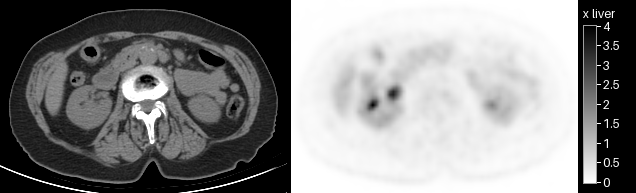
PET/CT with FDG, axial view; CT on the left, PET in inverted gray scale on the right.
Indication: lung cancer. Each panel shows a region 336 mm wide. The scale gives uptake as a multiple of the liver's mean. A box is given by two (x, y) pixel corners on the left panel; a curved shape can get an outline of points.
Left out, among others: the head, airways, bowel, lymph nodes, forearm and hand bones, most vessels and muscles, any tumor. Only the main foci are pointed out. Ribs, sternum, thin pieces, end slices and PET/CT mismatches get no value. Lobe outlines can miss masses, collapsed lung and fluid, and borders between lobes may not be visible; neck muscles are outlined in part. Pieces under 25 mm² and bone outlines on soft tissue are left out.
The slice passes through the abdomen.
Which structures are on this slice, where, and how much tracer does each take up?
| Structure | Location | Uptake |
|---|---|---|
| left kidney | (187, 95)-(221, 123) | about 1.2 x liver |
| right kidney | (67, 86)-(111, 128) | about 1.4 x liver |
| liver | (45, 60)-(67, 115) | mean uptake on this slice 0.9 times the whole liver's mean |
| pancreas | (112, 57)-(118, 64) | - |
| aorta | (140, 50)-(157, 64) | - |
| IVC | (123, 60)-(134, 69) | - |
| left paraspinal muscles | (157, 116)-(202, 157) | about 0.3 x liver |
| right paraspinal muscles | (97, 123)-(145, 161) | about 0.3 x liver |
| left psoas muscle | (169, 89)-(177, 105) | - |
| right psoas muscle | (116, 94)-(122, 111) | - |
| vertebrae (parts of two levels) | (122, 82)-(166, 101) and (156, 102)-(166, 115) and (132, 105)-(139, 115) and outline (153, 110) (157, 110) (159, 115) (153, 121) (153, 142) (150, 142) (147, 126) (136, 114) (143, 112) (148, 115) | - |
Increased uptake in or close to the right kidney lies at (76, 99)-(86, 110) and (97, 87)-(108, 100); highest among them: up to 3.9 x liver.